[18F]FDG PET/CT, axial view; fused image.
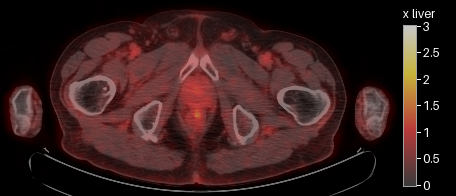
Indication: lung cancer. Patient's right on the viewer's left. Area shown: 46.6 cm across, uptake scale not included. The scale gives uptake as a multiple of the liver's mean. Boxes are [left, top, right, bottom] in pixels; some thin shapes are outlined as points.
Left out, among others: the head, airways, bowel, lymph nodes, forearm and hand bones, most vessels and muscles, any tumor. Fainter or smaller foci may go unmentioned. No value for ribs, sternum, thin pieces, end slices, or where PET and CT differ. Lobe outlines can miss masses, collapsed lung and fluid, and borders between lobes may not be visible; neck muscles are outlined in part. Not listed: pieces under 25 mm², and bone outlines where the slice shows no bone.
Pelvis.
| Structure | Location | Uptake |
|---|---|---|
| left gluteus maximus | [209, 128, 314, 172] | mean uptake 0.3 times the liver's |
| right gluteus maximus | [79, 117, 180, 169] | mean uptake 0.4 times the liver's |
| left iliopsoas | [273, 67, 292, 83] | mean uptake 0.3 times the liver's |
| right iliopsoas | [104, 58, 123, 77] | mean uptake 0.4 times the liver's |
| left ischium | [233, 105, 257, 144] | mean uptake 0.3 times the liver's |
| left pubic body | [200, 54, 218, 81] | - |
| right ischium | [134, 100, 161, 141] | mean uptake 0.3 times the liver's |
| right pubic body | [178, 54, 197, 81] | - |
| left femur | [277, 85, 329, 125] | mean uptake 0.1 times the liver's |
| right femur | [67, 75, 115, 115] | mean uptake 0.2 times the liver's |